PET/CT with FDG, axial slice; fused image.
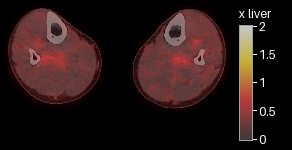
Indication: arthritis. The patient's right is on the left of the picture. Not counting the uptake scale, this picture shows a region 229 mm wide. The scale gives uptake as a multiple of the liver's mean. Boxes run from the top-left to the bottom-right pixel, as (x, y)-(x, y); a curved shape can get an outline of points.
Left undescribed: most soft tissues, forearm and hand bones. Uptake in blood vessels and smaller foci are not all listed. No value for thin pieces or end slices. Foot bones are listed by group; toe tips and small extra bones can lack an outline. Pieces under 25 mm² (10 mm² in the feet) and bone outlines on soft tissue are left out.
Lower legs.
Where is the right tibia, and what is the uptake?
At (46, 11)-(67, 44); mean uptake 0.1 times the liver's.
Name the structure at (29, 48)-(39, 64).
Right fibula.
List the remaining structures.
Left fibula: (195, 48)-(205, 64)
Left tibia: (165, 13)-(185, 45); mean uptake 0.1 times the liver's